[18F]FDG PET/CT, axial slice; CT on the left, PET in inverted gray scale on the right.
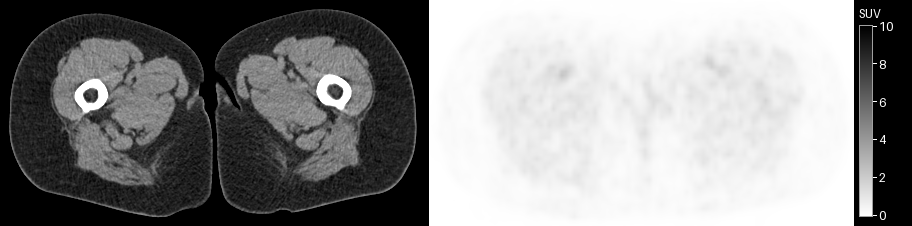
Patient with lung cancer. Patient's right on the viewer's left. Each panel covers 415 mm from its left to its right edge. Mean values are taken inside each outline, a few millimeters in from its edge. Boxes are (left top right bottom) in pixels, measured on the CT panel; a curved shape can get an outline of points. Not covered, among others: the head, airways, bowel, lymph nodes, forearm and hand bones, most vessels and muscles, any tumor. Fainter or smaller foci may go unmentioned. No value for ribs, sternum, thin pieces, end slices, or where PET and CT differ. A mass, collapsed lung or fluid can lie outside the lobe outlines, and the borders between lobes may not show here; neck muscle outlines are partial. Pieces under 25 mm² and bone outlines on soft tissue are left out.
Level of the upper thighs, below the pelvic bones.
| Structure | Location | Uptake |
|---|---|---|
| left gluteus maximus | (307 120 355 176) | mean SUV 0.7 |
| right gluteus maximus | (73 126 146 181) | mean SUV 0.8 |
| left femur | (317 74 351 108) | mean SUV 1.1 |
| right femur | (75 79 107 112) | mean SUV 0.9 |